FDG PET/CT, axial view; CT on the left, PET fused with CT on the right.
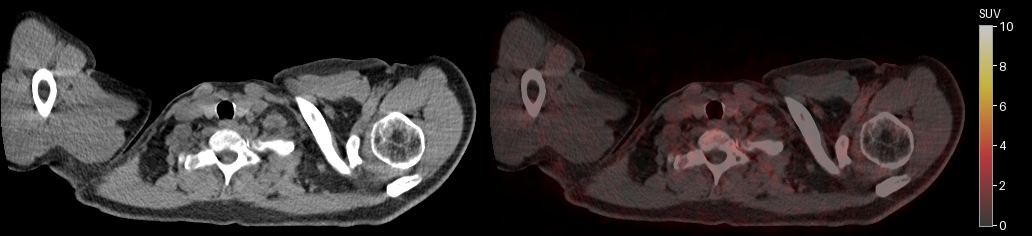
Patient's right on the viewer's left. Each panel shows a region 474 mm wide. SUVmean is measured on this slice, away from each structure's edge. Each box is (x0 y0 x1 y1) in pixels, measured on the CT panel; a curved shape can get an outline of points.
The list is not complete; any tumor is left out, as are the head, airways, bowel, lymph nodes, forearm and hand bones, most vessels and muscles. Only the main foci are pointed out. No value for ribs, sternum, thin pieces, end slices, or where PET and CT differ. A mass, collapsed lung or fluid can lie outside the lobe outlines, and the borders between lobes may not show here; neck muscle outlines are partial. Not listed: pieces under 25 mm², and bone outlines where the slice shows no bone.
Level of the thoracic inlet.
[{"structure": "left lobe of the thyroid", "location": "(227 97 249 116)"}, {"structure": "right lobe of the thyroid", "location": "(202 96 226 117)"}, {"structure": "left paraspinal muscles", "location": "(234 169 267 200)", "uptake": "mean SUV 0.5"}, {"structure": "right paraspinal muscles", "location": "(188 169 219 196)", "uptake": "mean SUV 0.5"}, {"structure": "left clavicle", "location": "outline 296,97 316,108 337,156 354,176 342,173 327,158", "uptake": "mean SUV 0.4"}, {"structure": "left humerus", "location": "(371 112 424 169)", "uptake": "mean SUV 0.3"}, {"structure": "right humerus", "location": "(33 68 55 118)", "uptake": "mean SUV 0.5"}, {"structure": "left scapula", "location": "(346 137 376 172) and (387 175 419 197)", "uptake": "mean SUV 0.6"}, {"structure": "vertebrae (parts of two levels)", "location": "(209 130 239 148) and outline 240,140 259,158 259,162 244,163 231,173 227,183 223,170 213,160 196,168 184,166 188,155 204,150 211,150 221,164 230,166 238,159 237,150 231,147", "uptake": "mean SUV 0.9"}, {"structure": "left rib", "location": "(248 139 293 154)"}]